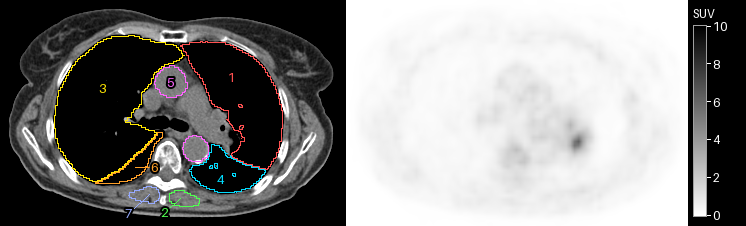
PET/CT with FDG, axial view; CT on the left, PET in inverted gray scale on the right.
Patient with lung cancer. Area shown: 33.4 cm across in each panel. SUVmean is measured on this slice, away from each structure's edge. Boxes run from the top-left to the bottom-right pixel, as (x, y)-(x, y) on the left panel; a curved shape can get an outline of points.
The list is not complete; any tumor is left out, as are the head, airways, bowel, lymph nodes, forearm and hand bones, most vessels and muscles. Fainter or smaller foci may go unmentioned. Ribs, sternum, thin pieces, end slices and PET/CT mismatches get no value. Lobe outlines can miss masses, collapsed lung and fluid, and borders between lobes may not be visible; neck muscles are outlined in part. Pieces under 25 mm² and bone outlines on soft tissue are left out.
The slice passes through the chest.
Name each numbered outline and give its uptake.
1: left upper lobe, SUVmean 0.3
2: left deep back muscles, SUVmean 0.6
3: right upper lobe, SUVmean 0.3
4: left lower lobe, SUVmean 0.6
5: aorta, SUVmean 0.9
6: right lower lobe
7: right deep back muscles, SUVmean 0.6
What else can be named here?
Pulmonary artery: (179, 85)-(218, 138); SUVmean 1.1
Left scapula: (274, 133)-(315, 183)
Right scapula: (23, 128)-(53, 168)
Sternum: (160, 30)-(186, 41)
Vertebrae (parts of two levels): (154, 141)-(181, 172) and (148, 176)-(185, 189) and (160, 195)-(165, 203); SUVmean 1.8
Right ribs: (57, 62)-(70, 86) and (46, 119)-(53, 143) and (60, 159)-(77, 181)
Left ribs: (229, 40)-(256, 57) and (279, 90)-(288, 117) and (277, 142)-(287, 163) and (252, 176)-(271, 194)
Focal uptake in the left lung field, in or next to the left upper lobe, at (223, 132)-(239, 152): peak SUV 6.1 in this picture.